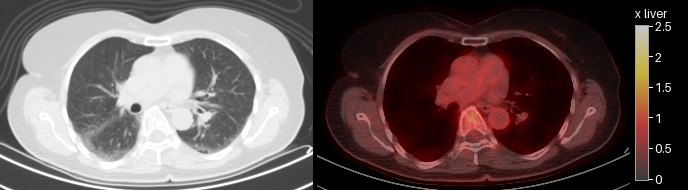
[18F]FDG PET/CT, transverse slice (lung window); CT on the left, PET fused with CT on the right.
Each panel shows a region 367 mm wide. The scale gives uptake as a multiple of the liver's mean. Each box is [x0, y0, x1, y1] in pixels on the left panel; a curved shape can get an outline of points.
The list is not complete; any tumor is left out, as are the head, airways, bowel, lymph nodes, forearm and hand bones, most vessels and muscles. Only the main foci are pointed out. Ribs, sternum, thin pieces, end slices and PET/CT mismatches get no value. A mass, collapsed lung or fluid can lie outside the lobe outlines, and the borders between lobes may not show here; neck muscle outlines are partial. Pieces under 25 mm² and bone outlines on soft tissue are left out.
Thoracic level.
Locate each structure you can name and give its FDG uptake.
Lower lobe of the left lung, [177, 109, 245, 154], about 0.3 x liver. The lower lobe of the right lung is at [82, 114, 139, 160], about 0.3 x liver. Upper lobe of the left lung [172, 38, 254, 119]: about 0.2 x liver. Upper lobe of the right lung [67, 37, 153, 140]: about 0.2 x liver. Aorta [135, 56, 160, 82] and [171, 107, 192, 129]: about 0.7 x liver. The pulmonary artery is at [141, 55, 185, 100] and [204, 114, 208, 118], about 0.7 x liver. The left paraspinal muscles are at [162, 150, 190, 165], about 0.3 x liver. Right paraspinal muscles, [132, 151, 155, 168], about 0.3 x liver. Left scapula: [245, 107, 277, 142]. The right scapula is at [39, 113, 75, 150]. Sternum: [145, 37, 170, 45]. The vertebrae (parts of two levels) are at [143, 107, 169, 135] and outline 167,139 174,142 178,148 167,146 159,151 146,148 139,156 134,155 140,145 147,142 157,144 and [157, 152, 160, 163], about 1.0 x liver. The right ribs are at [65, 55, 80, 87] and [63, 108, 67, 122] and [69, 130, 75, 140] and [79, 145, 88, 157] and [101, 160, 123, 168]. Left ribs: [221, 42, 240, 56] and [254, 76, 259, 90] and [253, 100, 257, 113] and [242, 122, 250, 137] and [206, 147, 231, 159].